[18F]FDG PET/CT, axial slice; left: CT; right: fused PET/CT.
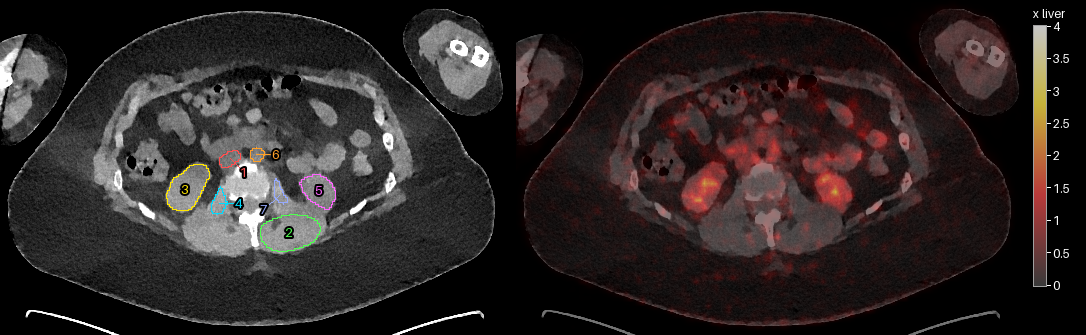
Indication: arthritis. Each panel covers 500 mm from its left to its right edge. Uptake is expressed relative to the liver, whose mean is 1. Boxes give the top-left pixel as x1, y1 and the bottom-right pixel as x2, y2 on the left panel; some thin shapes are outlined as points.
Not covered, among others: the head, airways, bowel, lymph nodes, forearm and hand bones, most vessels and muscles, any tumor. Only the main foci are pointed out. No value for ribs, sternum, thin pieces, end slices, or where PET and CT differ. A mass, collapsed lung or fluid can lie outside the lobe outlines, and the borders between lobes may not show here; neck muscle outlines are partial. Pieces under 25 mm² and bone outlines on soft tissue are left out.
Abdominal level.
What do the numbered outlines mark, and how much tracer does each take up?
1: IVC, about 0.9 x liver
2: left paraspinal muscles, about 0.1 x liver
3: right kidney, about 1.3 x liver
4: right psoas muscle, about 0.2 x liver
5: left kidney, about 1.4 x liver
6: aorta
7: left psoas muscle
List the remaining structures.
Right paraspinal muscles: x1=186 y1=223 x2=248 y2=253; about 0.1 x liver
Vertebrae (parts of two levels): x1=232 y1=164 x2=261 y2=175 and x1=239 y1=211 x2=263 y2=247
Right ribs: x1=115 y1=169 x2=122 y2=188 and x1=138 y1=201 x2=153 y2=217
Left ribs: x1=383 y1=134 x2=393 y2=150 and x1=386 y1=172 x2=394 y2=191 and x1=351 y1=198 x2=365 y2=213
Increased uptake in or close to the left kidney lies at x1=316 y1=188 x2=321 y2=194; up to 2.7 x liver.